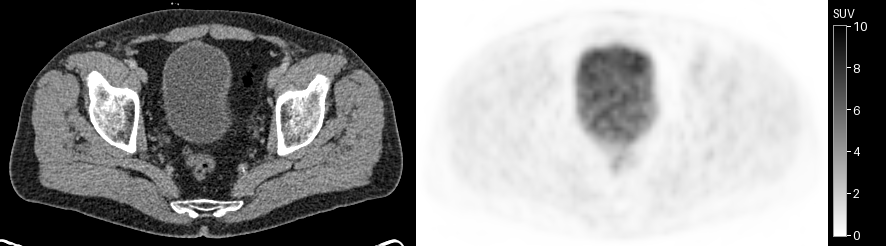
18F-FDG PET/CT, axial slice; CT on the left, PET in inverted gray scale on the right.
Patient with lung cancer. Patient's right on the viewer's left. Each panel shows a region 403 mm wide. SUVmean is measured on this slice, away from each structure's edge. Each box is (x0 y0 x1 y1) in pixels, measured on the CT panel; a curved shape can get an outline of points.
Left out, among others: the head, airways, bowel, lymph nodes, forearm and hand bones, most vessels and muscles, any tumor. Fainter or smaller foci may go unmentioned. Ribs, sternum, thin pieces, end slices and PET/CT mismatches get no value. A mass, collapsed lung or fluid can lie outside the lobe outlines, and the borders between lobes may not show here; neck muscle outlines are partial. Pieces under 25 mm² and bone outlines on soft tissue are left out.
Pelvic level.
On this slice:
Urinary bladder: (163 42 231 140); peak SUV 7.7 in this picture
Left external iliac or femoral artery: (279 61 288 71)
Right external iliac or femoral artery: (127 60 135 68)
Left external iliac or femoral vein: (267 68 281 87)
Right external iliac or femoral vein: (135 68 147 82)
Left gluteus maximus: (245 163 371 216); SUVmean 0.7
Right gluteus maximus: (41 151 169 217); SUVmean 0.7
Left gluteus medius: (301 86 378 165); SUVmean 0.9
Right gluteus medius: (33 86 81 160); SUVmean 0.9
Left gluteus minimus: outline 341,80 349,81 351,85 346,119 326,142 310,148 332,114 336,86; SUVmean 0.9
Right gluteus minimus: outline 67,78 74,83 78,107 104,144 85,139 68,120 61,102 62,81; SUVmean 0.9
Left iliopsoas: (281 54 338 87); SUVmean 0.9
Right iliopsoas: (76 52 135 87); SUVmean 1.0
Left ilium and acetabulum: (276 75 328 154); SUVmean 1.0
Right ilium and acetabulum: (87 72 138 151); SUVmean 0.8
Sacrum: (172 200 241 217); SUVmean 0.5